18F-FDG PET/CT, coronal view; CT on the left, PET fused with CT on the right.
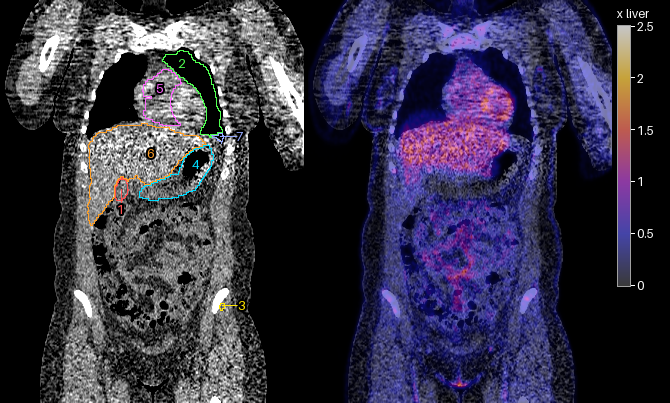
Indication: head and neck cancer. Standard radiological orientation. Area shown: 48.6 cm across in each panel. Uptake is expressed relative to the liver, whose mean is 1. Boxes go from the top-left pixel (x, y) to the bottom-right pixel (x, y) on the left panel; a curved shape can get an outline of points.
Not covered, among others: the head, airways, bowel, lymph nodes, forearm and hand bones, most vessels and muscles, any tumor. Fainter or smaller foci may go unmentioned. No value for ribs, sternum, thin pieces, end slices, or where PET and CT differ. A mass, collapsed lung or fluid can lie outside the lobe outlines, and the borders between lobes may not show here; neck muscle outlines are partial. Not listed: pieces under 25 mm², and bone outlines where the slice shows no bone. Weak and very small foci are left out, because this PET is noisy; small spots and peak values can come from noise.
The plane lies in the front part of the trunk.
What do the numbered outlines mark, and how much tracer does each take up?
1: gallbladder, mean uptake 0.2 times the liver's
2: left upper lobe, mean uptake 0.2 times the liver's
3: left gluteus minimus
4: stomach, mean uptake 0.2 times the liver's
5: right ventricle, mean uptake 0.9 times the liver's
6: liver, here 0.9 times the whole liver's mean
7: left lower lobe
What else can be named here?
Right middle lobe: (87, 84) to (136, 138); mean uptake 0.3 times the liver's
Right upper lobe: (99, 56) to (146, 87); mean uptake 0.1 times the liver's
Myocardium: outline (181, 84) (194, 86) (203, 101) (205, 116) (199, 125) (183, 125) (173, 113) (171, 105) (172, 94) (176, 86); mean uptake 1.1 times the liver's
Right atrium: (135, 92) to (150, 112)
Left ventricle: (179, 89) to (201, 124); mean uptake 1.1 times the liver's
Left gluteus medius: (228, 318) to (232, 326)
Right gluteus minimus: (79, 305) to (83, 317)
Left iliopsoas: (199, 297) to (213, 346); mean uptake 0.3 times the liver's
Right iliopsoas: (92, 311) to (104, 349); mean uptake 0.3 times the liver's
Left ilium: (212, 287) to (228, 313); mean uptake 0.7 times the liver's
Right ilium: (74, 290) to (91, 317); mean uptake 0.6 times the liver's
Left clavicle: (164, 21) to (182, 37); mean uptake 0.6 times the liver's
Right clavicle: (131, 23) to (145, 37)
Left femur: (209, 396) to (220, 402)
Left humerus: outline (271, 59) (280, 64) (284, 74) (301, 100) (303, 106) (303, 154) (302, 127) (284, 96); mean uptake 0.3 times the liver's
Right humerus: (39, 35) to (58, 72); mean uptake 0.3 times the liver's
Sternum: (139, 32) to (171, 50)
Right ribs: (115, 54) to (119, 61) and (100, 72) to (102, 78) and (92, 89) to (94, 99) and (84, 111) to (88, 118) and (82, 126) to (85, 132) and (81, 144) to (84, 151) and (81, 161) to (86, 172)
Left ribs: (195, 51) to (199, 58) and (211, 66) to (213, 72) and (218, 86) to (220, 94) and (223, 110) to (226, 116) and (225, 126) to (229, 132) and (227, 145) to (231, 154) and (222, 169) to (227, 178)